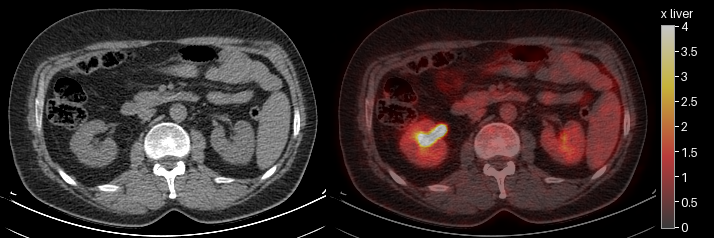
18F-FDG PET/CT, axial slice; left: CT; right: fused PET/CT.
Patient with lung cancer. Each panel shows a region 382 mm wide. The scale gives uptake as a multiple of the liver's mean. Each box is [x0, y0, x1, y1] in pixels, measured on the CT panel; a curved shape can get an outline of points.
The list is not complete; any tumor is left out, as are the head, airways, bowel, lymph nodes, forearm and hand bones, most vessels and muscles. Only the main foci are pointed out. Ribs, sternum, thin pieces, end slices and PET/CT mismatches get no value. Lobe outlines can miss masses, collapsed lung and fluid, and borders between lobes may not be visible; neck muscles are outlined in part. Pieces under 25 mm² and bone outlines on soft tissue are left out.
Abdomen.
| Structure | Location | Uptake |
|---|---|---|
| left kidney | [210, 121, 253, 162] | mean uptake 1.2 times the liver's |
| right kidney | [71, 119, 117, 166] | mean uptake 1.4 times the liver's |
| pancreas | [133, 91, 158, 103] | - |
| spleen | [256, 91, 290, 168] | mean uptake 0.8 times the liver's |
| aorta | [169, 103, 186, 121] | mean uptake 0.8 times the liver's |
| inferior vena cava | [139, 108, 154, 118] | - |
| left deep back muscles | [176, 173, 240, 207] | mean uptake 0.2 times the liver's |
| right deep back muscles | [102, 177, 166, 211] | mean uptake 0.3 times the liver's |
| left psoas | [191, 132, 203, 160] | - |
| right psoas | [131, 139, 142, 166] | - |
| vertebrae (parts of two levels) | [145, 123, 188, 158] and [178, 162, 184, 173] and [153, 164, 158, 173] and outline 177,167 181,172 172,180 175,194 172,198 170,197 167,179 163,175 159,175 157,171 159,168 162,168 170,172 | mean uptake 1.0 times the liver's |
| right ribs | [36, 103, 40, 126] and [59, 170, 74, 184] and [98, 185, 116, 190] | - |
| left ribs | [294, 112, 299, 134] and [262, 166, 275, 179] and [215, 178, 233, 182] | - |
Increased uptake in or close to the right kidney lies at [83, 124, 117, 149]; peak above 4 times the liver's mean, the top of the scale.